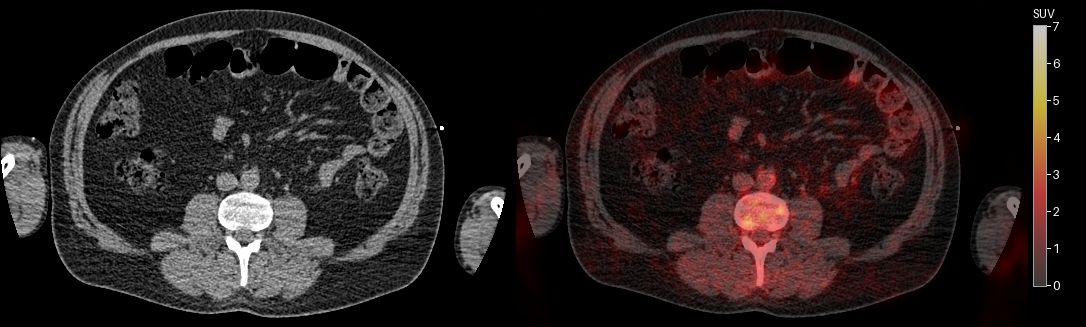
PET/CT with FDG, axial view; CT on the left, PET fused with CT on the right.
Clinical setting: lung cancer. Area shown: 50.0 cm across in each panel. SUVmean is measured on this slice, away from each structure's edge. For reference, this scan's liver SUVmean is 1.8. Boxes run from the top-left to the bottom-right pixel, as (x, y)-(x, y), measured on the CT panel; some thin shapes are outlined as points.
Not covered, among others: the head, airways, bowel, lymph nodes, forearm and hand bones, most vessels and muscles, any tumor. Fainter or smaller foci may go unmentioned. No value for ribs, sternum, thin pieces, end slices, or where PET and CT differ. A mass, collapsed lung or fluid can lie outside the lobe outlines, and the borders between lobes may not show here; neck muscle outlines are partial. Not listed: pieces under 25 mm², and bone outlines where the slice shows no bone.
Abdomen.
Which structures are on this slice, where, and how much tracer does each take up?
Anatomy and uptake:
Aorta: (241, 169)-(259, 188); SUVmean about 1.9, similar to the liver
Inferior vena cava: (217, 173)-(237, 190); SUVmean about 1.3, below the liver
Left deep back muscles: (251, 250)-(314, 296); SUVmean about 1.0
Right deep back muscles: (164, 250)-(237, 295); SUVmean about 1.1
Left psoas: (274, 197)-(303, 239); SUVmean about 0.9
Right psoas: (184, 194)-(217, 236); SUVmean about 0.9
Vertebra: (218, 193)-(273, 230) and outline (228, 239) (239, 243) (241, 248) (245, 248) (249, 243) (259, 242) (257, 250) (252, 250) (248, 256) (247, 281) (243, 285) (240, 257) (229, 247); SUVmean about 2.6